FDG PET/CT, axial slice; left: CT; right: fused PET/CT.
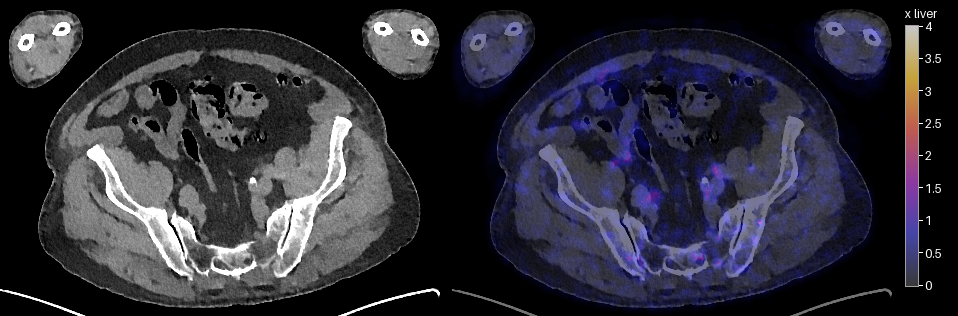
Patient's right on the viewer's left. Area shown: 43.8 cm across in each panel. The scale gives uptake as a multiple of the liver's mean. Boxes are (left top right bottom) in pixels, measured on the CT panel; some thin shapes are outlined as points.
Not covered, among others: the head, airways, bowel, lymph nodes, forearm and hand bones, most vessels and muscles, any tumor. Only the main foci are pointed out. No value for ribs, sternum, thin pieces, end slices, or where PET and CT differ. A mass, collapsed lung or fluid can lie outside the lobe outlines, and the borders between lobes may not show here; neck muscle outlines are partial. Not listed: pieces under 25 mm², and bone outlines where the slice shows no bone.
The slice passes through the pelvis.
The left iliac artery is at (264 164 272 174). The right iliac artery is at (180 186 192 193). Left iliac vein (257 175 273 194): about 0.6 x liver. The right iliac vein is at (180 189 196 205). The left paraspinal muscles are at (247 271 270 285), about 0.3 x liver. Right paraspinal muscles (199 274 229 290): about 0.2 x liver. Left gluteus maximus outline 373,223 380,223 380,233 355,256 307,282 288,282 288,278 319,249: about 0.2 x liver. Right gluteus maximus, (87 247 187 294), about 0.2 x liver. Left gluteus medius outline 364,141 369,141 380,152 387,202 343,230 310,245 311,232 319,217 361,179: about 0.3 x liver. Right gluteus medius outline 70,174 81,178 87,197 100,212 146,235 155,246 155,254 150,256 115,243 74,237 63,219 65,181: about 0.2 x liver. The left gluteus minimus is at outline 350,130 355,130 361,140 358,176 341,196 325,202 347,171 344,138, about 0.3 x liver. Right gluteus minimus outline 83,163 95,167 104,193 120,209 132,215 138,221 136,225 108,213 93,199 80,169: about 0.3 x liver. The left iliopsoas muscle is at (271 118 333 196), about 0.2 x liver. Right iliopsoas muscle (110 147 172 205): about 0.2 x liver. Left iliac bone outline 336,117 350,121 341,143 346,167 343,179 316,206 300,260 284,276 276,276 274,271 280,259 279,252 290,230 293,211 290,204 296,198 310,194 327,173 328,149: about 0.4 x liver. Right iliac bone, outline 96,144 112,161 122,185 137,201 166,210 167,222 183,252 187,274 179,274 168,266 147,226 108,196 105,175 88,156 88,149, about 0.4 x liver. Sacrum outline 282,206 290,209 290,213 278,254 263,268 256,265 246,273 240,273 238,279 232,274 217,273 212,268 207,274 197,273 190,257 185,257 184,246 171,222 173,217 186,220 192,226 195,239 204,247 212,244 235,249 240,244 263,241 267,236 268,218: about 0.4 x liver.